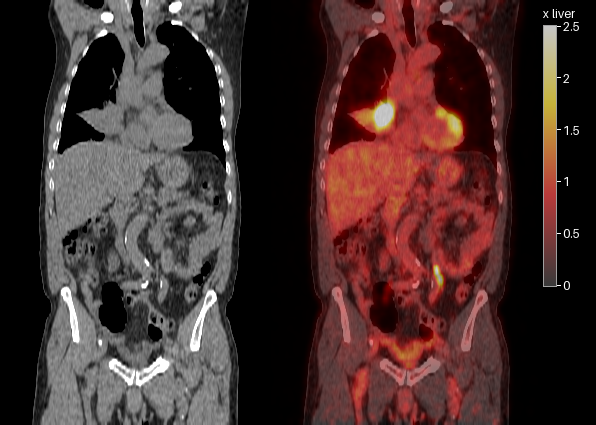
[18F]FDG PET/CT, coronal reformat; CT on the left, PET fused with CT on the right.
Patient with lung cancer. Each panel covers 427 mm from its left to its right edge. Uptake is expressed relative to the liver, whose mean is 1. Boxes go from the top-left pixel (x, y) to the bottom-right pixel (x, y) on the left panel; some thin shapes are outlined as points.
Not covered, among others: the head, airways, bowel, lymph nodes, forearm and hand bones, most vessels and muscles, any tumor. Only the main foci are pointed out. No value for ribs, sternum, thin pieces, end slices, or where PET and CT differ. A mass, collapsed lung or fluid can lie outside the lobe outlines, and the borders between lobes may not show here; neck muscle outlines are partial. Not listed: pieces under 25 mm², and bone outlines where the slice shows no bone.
The plane lies in the middle of the trunk.
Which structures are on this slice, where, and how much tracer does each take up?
The urinary bladder is at (129, 359) to (146, 368), peak uptake 1.2 times the liver's mean. Liver (55, 141) to (166, 236): mean uptake on this slice 1.0 times the whole liver's mean. The left lower lobe is at outline (210, 137) (212, 137) (213, 141) (221, 141) (224, 150) (224, 165) (222, 159) (211, 149) (188, 149) (190, 144) (209, 141). Right lower lobe (58, 112) to (103, 152): mean uptake 0.3 times the liver's. Right middle lobe: (65, 106) to (92, 115) and (98, 106) to (102, 108). Left upper lobe (158, 22) to (221, 143): mean uptake 0.2 times the liver's. Right upper lobe (67, 34) to (124, 105): mean uptake 0.3 times the liver's. Pancreas (159, 187) to (188, 205) and (123, 200) to (135, 218): mean uptake 0.7 times the liver's. Stomach, (156, 156) to (188, 190), mean uptake 0.9 times the liver's. Left thyroid lobe: (144, 6) to (150, 24). Right thyroid lobe at (123, 9) to (132, 24). Myocardium, outline (164, 112) (182, 112) (182, 115) (188, 119) (193, 128) (192, 140) (188, 146) (183, 146) (182, 149) (160, 149) (159, 146) (155, 146) (151, 140) (151, 134) (161, 144) (182, 144) (186, 140) (187, 128) (184, 122) (180, 121) (179, 118) (165, 118), peak uptake 2.2 times the liver's mean. Right atrium (124, 119) to (149, 146): mean uptake 0.8 times the liver's. Left ventricle (150, 116) to (186, 143): mean uptake 1.0 times the liver's. Aorta (125, 212) to (147, 268) and (135, 44) to (168, 83) and (129, 94) to (152, 121): mean uptake 0.8 times the liver's. The left iliac artery is at (158, 278) to (167, 299). Left external iliac artery at (167, 337) to (172, 343). Right common iliac artery at (122, 272) to (149, 286). Right external iliac or femoral artery: (98, 337) to (105, 346). The left external iliac or femoral vein is at (164, 344) to (171, 355). Right external iliac or femoral vein at (97, 344) to (106, 358). The inferior vena cava is at (121, 134) to (133, 149). Pulmonary artery (139, 72) to (161, 96): mean uptake 0.8 times the liver's. Left gluteus medius (208, 309) to (226, 355): mean uptake 0.2 times the liver's. Right gluteus medius at (56, 316) to (60, 327). Left gluteus minimus, (202, 316) to (212, 361), mean uptake 0.2 times the liver's. Right gluteus minimus: (62, 306) to (69, 340). Left iliopsoas (173, 300) to (201, 386): mean uptake 0.3 times the liver's. Right iliopsoas (72, 303) to (96, 374): mean uptake 0.3 times the liver's. The left ilium is at outline (208, 291) (213, 291) (215, 299) (206, 309) (201, 325) (198, 349) (191, 349) (191, 337) (200, 318), mean uptake 0.5 times the liver's. Left pubic bone (136, 359) to (170, 386): mean uptake 0.5 times the liver's. Right ilium at outline (62, 287) (68, 287) (71, 297) (77, 322) (77, 343) (73, 340) (70, 309) (63, 299). Right pubic bone (109, 359) to (133, 383): mean uptake 0.6 times the liver's. Left clavicle at (169, 3) to (180, 11). The right clavicle is at (101, 12) to (112, 21). Right ribs at (98, 31) to (106, 36) and (83, 47) to (87, 55) and (72, 66) to (76, 74) and (65, 84) to (69, 93) and (61, 103) to (64, 111) and (56, 122) to (60, 130) and (54, 141) to (58, 149) and (49, 159) to (53, 168) and (50, 178) to (53, 190). Left ribs: (172, 22) to (180, 24) and (192, 34) to (197, 40) and (207, 50) to (212, 58) and (215, 66) to (220, 74) and (219, 81) to (222, 86) and (220, 97) to (223, 105) and (220, 116) to (225, 127) and (223, 141) to (228, 152) and (226, 162) to (229, 174) and (227, 191) to (231, 202).
There is a focus of increased uptake in the chest, right of the midline, next to the right upper lobe (peak over 2.5 x liver, where the scale ends), at (89, 100) to (123, 130).
Further areas of uptake in the abdomen or pelvis: (164, 266) to (171, 283); peak over 2.5 x liver, where the scale ends.